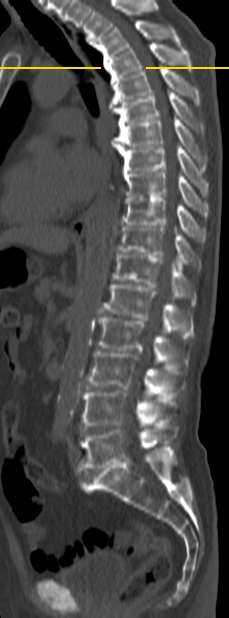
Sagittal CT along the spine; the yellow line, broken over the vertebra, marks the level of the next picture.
The slice is at T4.
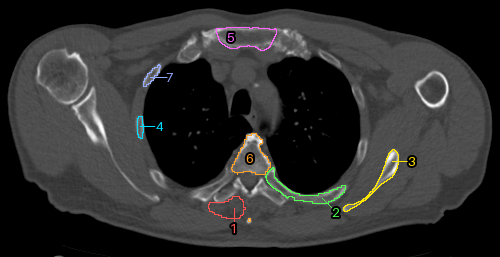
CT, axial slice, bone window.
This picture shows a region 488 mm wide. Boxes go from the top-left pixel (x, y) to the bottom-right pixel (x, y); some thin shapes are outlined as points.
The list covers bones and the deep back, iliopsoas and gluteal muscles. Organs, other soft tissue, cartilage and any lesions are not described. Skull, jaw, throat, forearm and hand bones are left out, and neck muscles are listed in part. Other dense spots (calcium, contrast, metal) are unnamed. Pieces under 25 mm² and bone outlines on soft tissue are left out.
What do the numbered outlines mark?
1: right paraspinal muscles
2: left rib 5
3: left scapula
4: right rib 3
5: sternum
6: T4
7: right rib 2
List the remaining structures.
Part of T5: (252, 178) to (283, 204) and (214, 178) to (247, 201)
Left rib 1: (277, 29) to (310, 58)
Left rib 2: (318, 50) to (340, 67)
Left rib 3: (352, 87) to (364, 107)
Left rib 4: (357, 139) to (367, 164)
Right rib 1: (177, 29) to (213, 61)
Right rib 4: (151, 170) to (166, 188)
Right rib 5: outline (227, 167) (232, 172) (231, 180) (208, 200) (194, 197) (192, 193) (195, 190) (218, 181) (225, 174)
Left humerus: (415, 70) to (448, 108)
Right humerus: (36, 49) to (88, 104)
Right scapula: outline (91, 87) (95, 90) (95, 108) (114, 160) (134, 185) (148, 195) (157, 196) (156, 201) (133, 188) (109, 154) (92, 143) (73, 111) (72, 104)
Left paraspinal muscles: (254, 198) to (287, 220)